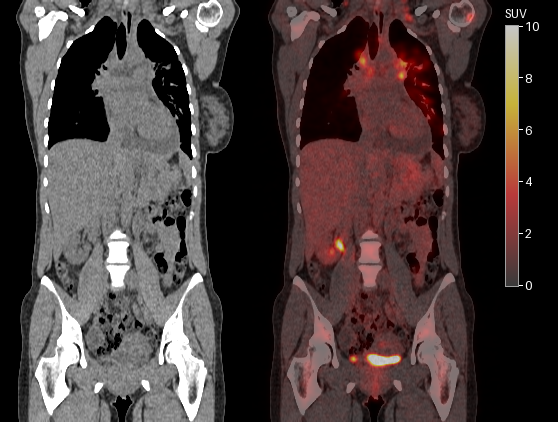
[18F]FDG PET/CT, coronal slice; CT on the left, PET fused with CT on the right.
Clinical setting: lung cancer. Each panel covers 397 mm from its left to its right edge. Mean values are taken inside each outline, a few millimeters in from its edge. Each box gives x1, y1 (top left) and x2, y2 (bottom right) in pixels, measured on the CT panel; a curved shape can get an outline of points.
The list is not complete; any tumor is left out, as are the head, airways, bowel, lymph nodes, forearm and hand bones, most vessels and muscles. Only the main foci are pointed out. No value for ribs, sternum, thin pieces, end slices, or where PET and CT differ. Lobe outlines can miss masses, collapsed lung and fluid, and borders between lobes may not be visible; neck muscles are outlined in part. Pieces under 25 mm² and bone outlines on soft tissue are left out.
The plane lies in the middle of the trunk.
Anatomy and uptake:
Urinary bladder: x1=111 y1=358 x2=145 y2=363; peak above SUV 10, the top of the scale
Right kidney: x1=63 y1=233 x2=87 y2=263; SUVmean 2.1, above the liver
Liver: x1=48 y1=141 x2=125 y2=260 and x1=136 y1=154 x2=162 y2=164; SUVmean 1.6
Left lower lobe: x1=180 y1=129 x2=190 y2=157
Right lower lobe: x1=48 y1=83 x2=108 y2=147; SUVmean 0.5, well below the liver
Right middle lobe: x1=55 y1=79 x2=98 y2=104; SUVmean 0.7, below the liver
Left upper lobe: x1=152 y1=62 x2=190 y2=130 and x1=137 y1=21 x2=176 y2=65 and x1=181 y1=139 x2=185 y2=140; SUVmean 0.7, below the liver
Right upper lobe: x1=56 y1=17 x2=115 y2=82; SUVmean 0.4, well below the liver
Pancreas: x1=139 y1=180 x2=151 y2=203; SUVmean 1.7, similar to the liver
Spleen: x1=179 y1=152 x2=189 y2=173; SUVmean 1.8, similar to the liver
Stomach: x1=138 y1=156 x2=171 y2=198; SUVmean 2.2, above the liver
Myocardium: outline 150,103 159,103 168,111 175,129 173,134 170,132 166,118 157,110 149,108 and x1=137 y1=128 x2=152 y2=140; SUVmean 1.2, below the liver
Left atrium: x1=107 y1=90 x2=148 y2=125; SUVmean 1.1, below the liver
Left ventricle: x1=138 y1=109 x2=169 y2=140; SUVmean 1.4, similar to the liver
Aorta: x1=120 y1=169 x2=132 y2=226 and x1=126 y1=51 x2=143 y2=63; SUVmean 1.3, below the liver
Left iliac artery: x1=132 y1=270 x2=137 y2=286
Left iliac vein: x1=124 y1=270 x2=135 y2=288 and x1=143 y1=304 x2=152 y2=323; SUVmean 1.1, below the liver
Right iliac vein: outline 102,268 105,268 107,272 107,280 100,303 98,304 98,310 94,314 93,308 97,301 97,296 99,295; SUVmean 1.1, below the liver
Inferior vena cava: x1=99 y1=173 x2=116 y2=233 and x1=104 y1=128 x2=121 y2=151; SUVmean 1.1, below the liver
Pulmonary artery: x1=95 y1=75 x2=126 y2=87 and x1=133 y1=66 x2=146 y2=82; SUVmean 1.6, similar to the liver
Left gluteus medius: x1=188 y1=283 x2=211 y2=352; SUVmean 0.5
Right gluteus medius: x1=28 y1=287 x2=53 y2=359; SUVmean 0.5
Left gluteus minimus: x1=182 y1=306 x2=199 y2=353; SUVmean 0.7
Right gluteus minimus: outline 54,302 60,309 60,333 50,350 43,355 42,353 48,344 54,327; SUVmean 0.6
Left iliopsoas: outline 137,242 156,272 157,284 162,298 173,293 179,285 185,283 185,288 178,303 165,322 158,322 154,318 138,288 133,252; SUVmean 0.6
Right iliopsoas: x1=54 y1=244 x2=101 y2=322; SUVmean 0.6
Left ilium and acetabulum: outline 197,272 201,280 184,296 181,304 181,331 187,342 185,344 171,344 164,351 164,359 160,365 158,356 164,326; SUVmean 1.2
Left inferior pubic (ischiopubic) ramus: x1=140 y1=379 x2=149 y2=389
Right ilium and acetabulum: outline 42,276 50,279 64,307 74,317 79,326 81,348 85,362 84,367 80,365 80,358 73,348 67,344 62,344 61,346 57,344 57,339 62,333 62,311 54,293 40,282; SUVmean 1.2
Right inferior pubic (ischiopubic) ramus: x1=94 y1=383 x2=101 y2=391
Left clavicle: x1=163 y1=6 x2=173 y2=14
Right clavicle: x1=70 y1=6 x2=83 y2=16
Left femur: x1=165 y1=343 x2=205 y2=421; SUVmean 1.0
Right femur: x1=35 y1=343 x2=78 y2=413; SUVmean 0.9
Left humerus: x1=196 y1=0 x2=221 y2=27; SUVmean 0.6
Right humerus: x1=35 y1=4 x2=44 y2=20
Left scapula: x1=196 y1=19 x2=207 y2=31 and x1=181 y1=9 x2=186 y2=18
Right scapula: x1=38 y1=9 x2=66 y2=40; SUVmean 1.0
Vertebrae (parts of three levels): x1=110 y1=231 x2=125 y2=237 and x1=107 y1=242 x2=127 y2=262 and x1=107 y1=266 x2=128 y2=284; SUVmean 2.1
Right ribs: x1=85 y1=26 x2=93 y2=33 and x1=66 y1=41 x2=72 y2=46 and x1=57 y1=58 x2=60 y2=68 and x1=51 y1=81 x2=53 y2=89 and x1=48 y1=99 x2=51 y2=108 and x1=44 y1=118 x2=47 y2=127 and x1=44 y1=135 x2=47 y2=145 and x1=44 y1=156 x2=46 y2=166 and x1=43 y1=178 x2=46 y2=185 and x1=45 y1=203 x2=48 y2=211
Left ribs: x1=155 y1=30 x2=163 y2=37 and x1=174 y1=47 x2=178 y2=53 and x1=182 y1=64 x2=187 y2=74 and x1=186 y1=84 x2=190 y2=95 and x1=188 y1=103 x2=192 y2=113 and x1=191 y1=126 x2=194 y2=134 and x1=191 y1=144 x2=195 y2=155 and x1=193 y1=167 x2=195 y2=177 and x1=193 y1=186 x2=196 y2=196 and x1=191 y1=212 x2=192 y2=217
On PET there is increased uptake at x1=77 y1=249 x2=80 y2=252 and x1=82 y1=238 x2=92 y2=252, in or next to the right kidney (brightest of these: peak above SUV 10, the top of the scale).
Focal uptake in the left lung field, in or next to the left upper lobe, at x1=144 y1=53 x2=174 y2=80: peak SUV 6.8 in this picture. Focal uptake in the chest, near the midline, next to the right upper lobe and the pulmonary artery, at x1=103 y1=51 x2=121 y2=74: peak SUV 6.0 in this picture. There is a focus of increased uptake in the lower neck or upper chest, left of the midline (peak SUV 4.1 in this picture), at x1=153 y1=13 x2=159 y2=20. A focus of increased uptake lies in the left lung field, in or next to the left upper lobe, at x1=169 y1=96 x2=177 y2=104; peak SUV 3.5 in this picture. A focus of increased uptake lies in the left lung field, in or next to the left upper lobe, at x1=167 y1=83 x2=174 y2=87; peak SUV 3.3 in this picture. A focus of increased uptake lies in the chest, near the midline, at x1=126 y1=38 x2=129 y2=42; peak SUV 2.9 in this picture.
There is also increased uptake at x1=98 y1=356 x2=103 y2=361 (peak SUV 7.4 in this picture).